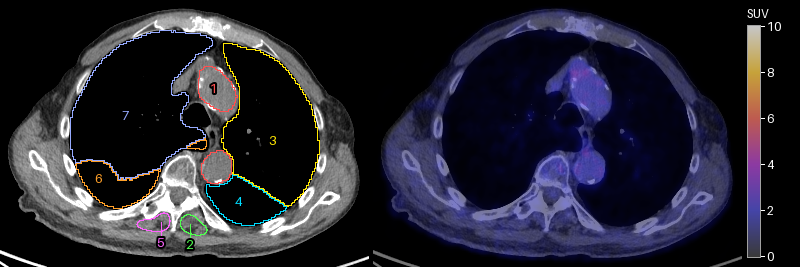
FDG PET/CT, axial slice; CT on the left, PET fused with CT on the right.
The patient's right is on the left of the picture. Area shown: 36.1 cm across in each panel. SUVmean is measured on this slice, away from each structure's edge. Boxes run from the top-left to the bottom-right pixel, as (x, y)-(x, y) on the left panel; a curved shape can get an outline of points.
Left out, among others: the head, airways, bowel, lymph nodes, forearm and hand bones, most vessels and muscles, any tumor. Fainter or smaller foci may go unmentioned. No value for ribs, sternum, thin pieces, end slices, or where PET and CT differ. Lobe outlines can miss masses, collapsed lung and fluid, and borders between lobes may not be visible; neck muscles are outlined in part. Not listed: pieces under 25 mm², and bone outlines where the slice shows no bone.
Thoracic level.
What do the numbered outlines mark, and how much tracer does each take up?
1: aorta, SUVmean about 2.1
2: left deep back muscles, SUVmean about 0.8
3: left upper lobe, SUVmean about 0.5
4: left lower lobe, SUVmean about 0.4
5: right deep back muscles, SUVmean about 1.0
6: right lower lobe, SUVmean about 0.3
7: right upper lobe, SUVmean about 0.4
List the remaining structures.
Left scapula: outline (328, 191) (337, 194) (337, 199) (328, 204) (316, 205) (303, 222) (292, 228) (275, 234) (271, 233) (281, 225) (292, 225) (301, 221) (319, 198)
Right scapula: outline (31, 151) (36, 152) (43, 159) (52, 180) (60, 191) (72, 200) (79, 200) (84, 207) (63, 197) (51, 183) (47, 174) (32, 166) (29, 158)
Sternum: (186, 17)-(225, 38)
Vertebrae (parts of two levels): (163, 154)-(196, 191) and (144, 193)-(172, 218) and (181, 198)-(192, 207) and (169, 202)-(195, 229); SUVmean about 1.7
Right ribs: (132, 25)-(152, 37) and (77, 73)-(88, 94) and (61, 118)-(69, 138) and (64, 156)-(74, 175) and outline (160, 183) (163, 186) (161, 193) (147, 202) (142, 212) (118, 219) (101, 217) (103, 213) (137, 204) and (76, 189)-(91, 206)
Left ribs: (261, 43)-(278, 59) and (314, 108)-(322, 129) and (316, 155)-(325, 173) and (299, 189)-(312, 207) and outline (197, 192) (229, 230) (213, 226) (206, 220) (204, 212) (196, 200) and (260, 218)-(283, 232)